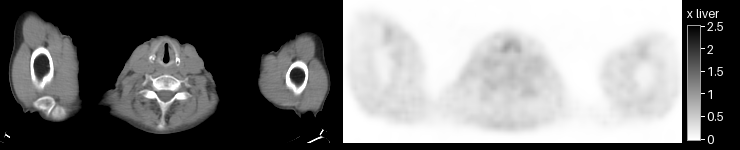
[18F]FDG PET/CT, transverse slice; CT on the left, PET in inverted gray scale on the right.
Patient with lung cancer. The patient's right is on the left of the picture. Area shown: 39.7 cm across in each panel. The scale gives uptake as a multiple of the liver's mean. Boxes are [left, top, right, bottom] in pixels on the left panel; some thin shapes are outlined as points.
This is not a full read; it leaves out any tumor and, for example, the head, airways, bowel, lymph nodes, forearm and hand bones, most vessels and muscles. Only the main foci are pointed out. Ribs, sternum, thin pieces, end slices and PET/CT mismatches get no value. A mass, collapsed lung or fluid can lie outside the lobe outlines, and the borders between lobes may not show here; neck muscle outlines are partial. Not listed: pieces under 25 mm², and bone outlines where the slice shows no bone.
The slice passes through the lower neck.
Outlined structures:
Left paraspinal muscles (part): [170, 106, 187, 124]; about 0.4 x liver
Right paraspinal muscles (part): [135, 102, 155, 121]; about 0.3 x liver
Left humerus: [286, 59, 307, 93]; about 0.2 x liver
Right humerus: [31, 45, 52, 86]; about 0.1 x liver
Right scapula: [40, 97, 49, 107]
Cervical vertebrae (parts of two levels): [143, 75, 189, 90] and outline 143,90 153,92 165,103 178,93 186,92 189,96 175,98 169,104 163,105 155,98 140,93 and [160, 105, 167, 113]